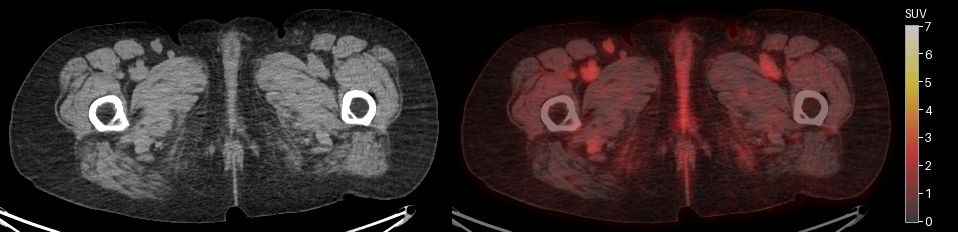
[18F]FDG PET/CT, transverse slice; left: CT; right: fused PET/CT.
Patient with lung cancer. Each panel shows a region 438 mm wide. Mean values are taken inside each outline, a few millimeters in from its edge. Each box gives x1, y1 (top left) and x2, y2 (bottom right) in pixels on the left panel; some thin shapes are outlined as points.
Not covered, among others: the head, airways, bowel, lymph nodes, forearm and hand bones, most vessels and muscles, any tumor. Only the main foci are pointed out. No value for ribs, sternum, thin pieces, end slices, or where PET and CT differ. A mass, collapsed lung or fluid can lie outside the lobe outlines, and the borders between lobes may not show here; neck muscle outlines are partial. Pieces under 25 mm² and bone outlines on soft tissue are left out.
Upper thighs.
| Structure | Location | Uptake |
|---|---|---|
| left gluteus maximus | x1=318 y1=135 x2=384 y2=174 | SUVmean about 0.6 |
| right gluteus maximus | x1=80 y1=144 x2=162 y2=197 | SUVmean about 0.6 |
| left femur | x1=341 y1=90 x2=375 y2=124 | SUVmean about 0.7 |
| right femur | x1=88 y1=95 x2=128 y2=131 | SUVmean about 0.8 |